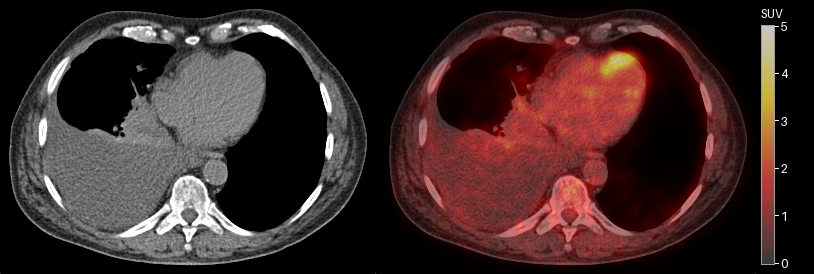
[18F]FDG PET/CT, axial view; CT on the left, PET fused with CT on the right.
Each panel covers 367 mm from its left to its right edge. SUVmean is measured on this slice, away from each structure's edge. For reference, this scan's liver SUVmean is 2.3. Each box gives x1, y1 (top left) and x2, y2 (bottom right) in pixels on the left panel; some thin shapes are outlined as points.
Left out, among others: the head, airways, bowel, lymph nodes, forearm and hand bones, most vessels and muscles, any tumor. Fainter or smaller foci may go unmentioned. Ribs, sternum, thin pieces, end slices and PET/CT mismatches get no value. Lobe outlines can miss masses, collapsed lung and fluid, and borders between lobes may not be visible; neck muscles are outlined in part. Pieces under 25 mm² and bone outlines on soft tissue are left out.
Chest.
| Structure | Location | Uptake |
|---|---|---|
| lower lobe of the left lung | x1=217 y1=80 x2=325 y2=229 | mean SUV 0.2, well below the liver |
| lower lobe of the right lung | x1=58 y1=40 x2=161 y2=133 | mean SUV 0.4, well below the liver |
| middle lobe of the right lung | x1=101 y1=37 x2=171 y2=70 | mean SUV 0.5, well below the liver |
| upper lobe of the left lung | x1=235 y1=34 x2=313 y2=104 | mean SUV 0.4, well below the liver |
| heart muscle | outline 235,51 248,51 261,60 267,87 253,124 241,135 226,138 225,133 245,118 257,93 258,73 254,63 247,58 232,59 202,115 198,115 198,102 218,66 | mean SUV 1.7, below the liver |
| left atrium | x1=183 y1=119 x2=224 y2=145 | mean SUV 1.6, below the liver |
| right atrium | x1=151 y1=77 x2=197 y2=129 | mean SUV 1.6, below the liver |
| left ventricle | x1=202 y1=59 x2=257 y2=133 | mean SUV 1.9, below the liver |
| right ventricle | x1=175 y1=53 x2=228 y2=104 | mean SUV 1.7, below the liver |
| aorta | x1=203 y1=159 x2=227 y2=184 | mean SUV 1.3, below the liver |
| left paraspinal muscles | x1=194 y1=230 x2=244 y2=252 | mean SUV 1.1 |
| right paraspinal muscles | x1=132 y1=230 x2=182 y2=252 | mean SUV 0.8 |
| sternum | x1=188 y1=38 x2=196 y2=43 | - |
| vertebrae (parts of two levels) | x1=157 y1=176 x2=221 y2=233 and x1=183 y1=228 x2=196 y2=241 | mean SUV 1.8 |
| right ribs | x1=48 y1=59 x2=67 y2=93 and x1=40 y1=119 x2=45 y2=145 and x1=45 y1=176 x2=64 y2=209 and outline 166,204 169,210 160,215 153,226 134,235 117,235 153,217 | - |
| left ribs | x1=263 y1=26 x2=293 y2=45 and x1=320 y1=85 x2=330 y2=113 and x1=325 y1=134 x2=331 y2=159 and x1=289 y1=185 x2=321 y2=222 and outline 212,203 226,219 248,233 234,232 222,225 209,210 | - |